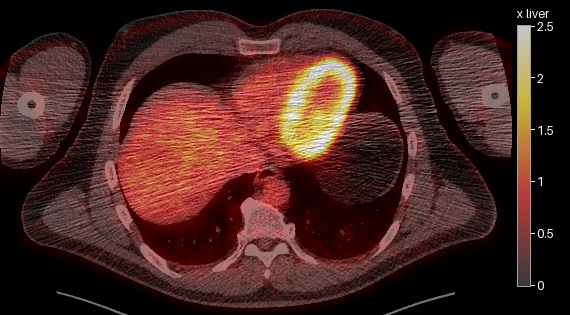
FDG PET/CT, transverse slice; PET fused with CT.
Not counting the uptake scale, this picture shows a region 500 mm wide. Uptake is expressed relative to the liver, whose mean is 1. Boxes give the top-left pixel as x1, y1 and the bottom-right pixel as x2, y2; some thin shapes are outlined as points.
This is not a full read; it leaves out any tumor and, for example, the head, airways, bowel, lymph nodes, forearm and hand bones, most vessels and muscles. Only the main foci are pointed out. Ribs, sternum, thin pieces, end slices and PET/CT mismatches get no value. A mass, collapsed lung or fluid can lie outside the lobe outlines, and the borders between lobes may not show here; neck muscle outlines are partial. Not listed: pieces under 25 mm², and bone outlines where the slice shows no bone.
Lower chest and upper abdomen.
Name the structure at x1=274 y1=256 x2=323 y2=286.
Left deep back muscles, mean uptake 0.3 times the liver's.
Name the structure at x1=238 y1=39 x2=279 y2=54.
Sternum.
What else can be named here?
Liver: x1=120 y1=86 x2=238 y2=218; mean uptake on this slice 1.0 times the whole liver's mean
Vertebrae (parts of three levels): x1=241 y1=202 x2=287 y2=238 and x1=248 y1=244 x2=256 y2=249 and x1=275 y1=244 x2=285 y2=247 and outline 283,247 287,248 287,252 277,253 268,266 264,264 259,256 246,253 246,248 260,253 271,253 and x1=264 y1=270 x2=268 y2=276; mean uptake 0.5 times the liver's
Left lower lobe: x1=285 y1=121 x2=407 y2=258; mean uptake 0.3 times the liver's
Left humerus: x1=481 y1=83 x2=507 y2=107; mean uptake 0.2 times the liver's
Right ribs: outline 132,79 134,79 133,83 123,107 122,115 114,126 114,114 118,100 124,88 and x1=106 y1=160 x2=116 y2=186 and x1=117 y1=205 x2=130 y2=227 and outline 242,232 246,243 237,258 225,269 212,271 213,267 235,252 239,244 238,236 and outline 141,244 150,248 159,256 167,270 179,275 169,275 147,260 141,252
Myocardium: outline 324,56 342,57 353,67 356,73 353,101 339,129 322,149 310,156 289,155 278,143 275,130 278,117 295,82; mean uptake 2.2 times the liver's
Right humerus: x1=17 y1=91 x2=44 y2=117; mean uptake 0.2 times the liver's
Left upper lobe: x1=356 y1=63 x2=398 y2=122; mean uptake 0.2 times the liver's
Right middle lobe: outline 181,55 232,56 235,63 221,75 214,88 170,83 153,92 132,116 121,143 121,121 135,87 144,76; mean uptake 0.1 times the liver's
Aorta: x1=264 y1=179 x2=291 y2=204; mean uptake 0.8 times the liver's
Right ventricle: x1=232 y1=56 x2=316 y2=130; mean uptake 0.8 times the liver's
Right lower lobe: x1=127 y1=172 x2=257 y2=264; mean uptake 0.3 times the liver's
Inferior vena cava: x1=235 y1=147 x2=264 y2=171; mean uptake 0.9 times the liver's
Left ventricle: x1=292 y1=64 x2=348 y2=141; mean uptake 1.4 times the liver's
Right deep back muscles: x1=214 y1=259 x2=262 y2=286; mean uptake 0.3 times the liver's
Left ribs: x1=383 y1=73 x2=400 y2=98 and x1=408 y1=133 x2=416 y2=155 and x1=403 y1=174 x2=413 y2=198 and x1=377 y1=221 x2=399 y2=253 and x1=286 y1=226 x2=317 y2=264